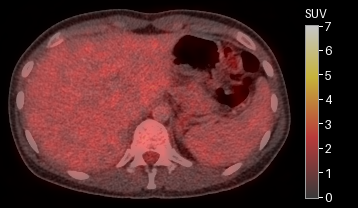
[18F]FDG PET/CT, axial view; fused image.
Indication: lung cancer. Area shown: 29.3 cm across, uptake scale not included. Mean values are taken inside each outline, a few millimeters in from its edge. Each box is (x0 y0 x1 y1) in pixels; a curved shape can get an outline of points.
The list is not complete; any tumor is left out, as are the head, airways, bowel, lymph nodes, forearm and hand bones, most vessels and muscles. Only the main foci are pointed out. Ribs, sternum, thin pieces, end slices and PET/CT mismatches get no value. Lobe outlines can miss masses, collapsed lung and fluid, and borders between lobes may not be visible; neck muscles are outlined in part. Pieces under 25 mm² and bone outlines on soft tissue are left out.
The slice passes through the abdomen.
On this slice:
Left adrenal gland: (176 122 179 131)
Liver: (25 31 182 170); SUVmean about 1.9
Pancreas: (177 88 206 108)
Spleen: (183 79 270 164); SUVmean about 1.7, similar to the liver
Stomach: (173 34 222 114); SUVmean about 0.6, well below the liver
Aorta: (153 105 170 121); SUVmean about 1.6, below the liver
Inferior vena cava: (123 102 142 119); SUVmean about 1.8, similar to the liver
Left deep back muscles: (157 168 210 188); SUVmean about 0.8
Right deep back muscles: (100 169 147 188); SUVmean about 0.8
Vertebrae (parts of two levels): (131 120 173 168) and (148 169 156 188); SUVmean about 2.2
Right ribs: (48 32 61 45) and (22 62 32 76) and (17 92 22 108) and (26 131 38 153) and (117 150 132 166) and (70 171 89 178)
Left ribs: (237 32 255 48) and (264 62 272 76) and (271 95 276 110) and (259 131 269 150) and (170 149 190 166) and (223 163 239 175)